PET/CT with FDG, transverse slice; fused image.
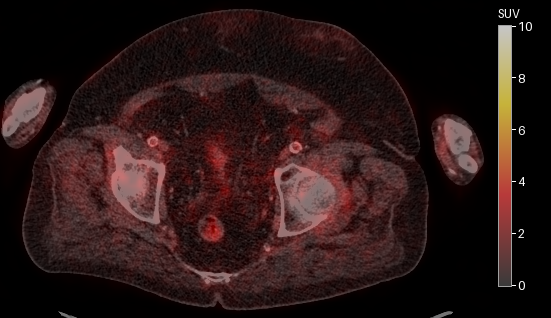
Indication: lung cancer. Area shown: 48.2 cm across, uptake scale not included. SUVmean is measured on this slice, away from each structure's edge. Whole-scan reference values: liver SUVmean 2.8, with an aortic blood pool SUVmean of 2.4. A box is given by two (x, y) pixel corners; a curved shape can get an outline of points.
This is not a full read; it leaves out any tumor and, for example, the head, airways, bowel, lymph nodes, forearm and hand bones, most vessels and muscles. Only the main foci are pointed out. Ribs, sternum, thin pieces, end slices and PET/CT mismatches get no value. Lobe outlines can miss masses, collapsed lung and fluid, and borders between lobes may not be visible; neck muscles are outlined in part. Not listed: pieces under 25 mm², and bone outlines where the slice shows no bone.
Pelvis.
Left external iliac or femoral artery at (289, 142)-(302, 153). Right external iliac or femoral artery: (147, 135)-(157, 145). Left external iliac or femoral vein at (280, 149)-(290, 159). Right external iliac or femoral vein at (157, 140)-(168, 151). The left gluteus maximus is at (248, 246)-(396, 290), SUVmean 0.7. The right gluteus maximus is at (47, 218)-(190, 284), SUVmean 0.7. Left gluteus medius (335, 192)-(390, 245): SUVmean 1.0. The right gluteus medius is at (57, 157)-(102, 225), SUVmean 1.1. The left gluteus minimus is at outline (360, 182) (365, 183) (367, 191) (356, 213) (337, 230) (321, 234) (321, 229) (348, 207) (355, 186), SUVmean 1.4. Right gluteus minimus, outline (89, 157) (97, 158) (103, 179) (125, 213) (107, 205) (89, 181) (86, 174), SUVmean 1.2. The left iliopsoas is at (297, 143)-(350, 168), SUVmean 1.2. Right iliopsoas, (103, 129)-(156, 159), SUVmean 1.1. Left ilium and acetabulum, (274, 163)-(327, 236), SUVmean 1.0. The right ilium and acetabulum are at (111, 146)-(165, 224), SUVmean 1.4. Sacrum: (184, 265)-(231, 282). The left femur is at (299, 175)-(337, 213), SUVmean 0.8.